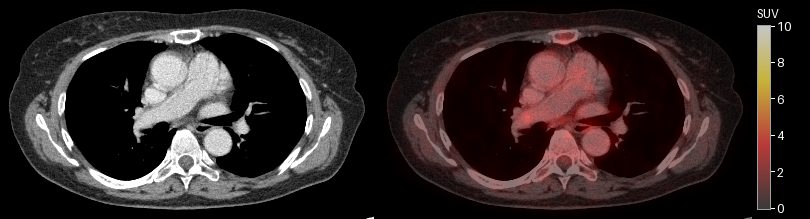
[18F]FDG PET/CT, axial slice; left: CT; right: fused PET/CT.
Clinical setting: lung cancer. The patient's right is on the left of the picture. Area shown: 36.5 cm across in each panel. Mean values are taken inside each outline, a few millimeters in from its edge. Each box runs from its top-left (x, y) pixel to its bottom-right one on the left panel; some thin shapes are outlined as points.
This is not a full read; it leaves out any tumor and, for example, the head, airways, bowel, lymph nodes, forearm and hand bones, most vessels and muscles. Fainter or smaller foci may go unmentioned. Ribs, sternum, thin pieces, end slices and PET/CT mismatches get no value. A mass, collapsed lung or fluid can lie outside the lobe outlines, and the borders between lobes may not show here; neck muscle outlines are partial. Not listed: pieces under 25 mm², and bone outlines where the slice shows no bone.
Thoracic level.
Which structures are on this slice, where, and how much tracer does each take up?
[{"structure": "left lower lobe", "location": "(216, 130) to (300, 176)", "uptake": "SUVmean 0.5"}, {"structure": "right lower lobe", "location": "(74, 130) to (174, 179)", "uptake": "SUVmean 0.5"}, {"structure": "left upper lobe", "location": "(201, 33) to (306, 134)", "uptake": "SUVmean 0.5"}, {"structure": "right upper lobe", "location": "(65, 41) to (163, 139)", "uptake": "SUVmean 0.5"}, {"structure": "aorta", "location": "(151, 55) to (184, 88) and (204, 129) to (230, 156)", "uptake": "SUVmean 1.9"}, {"structure": "pulmonary artery", "location": "(142, 53) to (217, 122) and (239, 124) to (247, 132)", "uptake": "SUVmean 2.0"}, {"structure": "left deep back muscles", "location": "(191, 177) to (227, 194)", "uptake": "SUVmean 0.6"}, {"structure": "right deep back muscles", "location": "(148, 177) to (181, 194)", "uptake": "SUVmean 0.8"}, {"structure": "left scapula", "location": "(292, 118) to (330, 166)"}, {"structure": "right scapula", "location": "(36, 114) to (76, 164)"}, {"structure": "sternum", "location": "(172, 30) to (200, 43)"}, {"structure": "vertebrae (parts of two levels)", "location": "outline (179, 130) (187, 130) (197, 140) (201, 162) (217, 172) (217, 180) (190, 173) (195, 160) (189, 154) (182, 154) (177, 160) (180, 173) (173, 171) (156, 182) (156, 175) (171, 162) (171, 141) and (181, 177) to (190, 188)"}, {"structure": "right ribs", "location": "(82, 49) to (104, 60) and (58, 93) to (64, 114) and (62, 130) to (72, 149) and outline (168, 152) (170, 160) (167, 165) (150, 182) (141, 185) (115, 188) (105, 185) (91, 173) (91, 170) (95, 170) (119, 181) (137, 180) (157, 168)"}, {"structure": "left ribs", "location": "(258, 38) to (278, 49) and (299, 80) to (311, 100) and (305, 117) to (311, 134) and (278, 149) to (298, 174) and (202, 152) to (211, 164)"}]